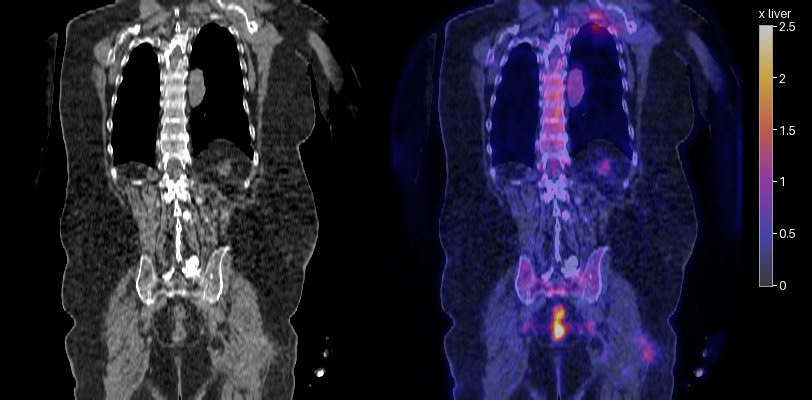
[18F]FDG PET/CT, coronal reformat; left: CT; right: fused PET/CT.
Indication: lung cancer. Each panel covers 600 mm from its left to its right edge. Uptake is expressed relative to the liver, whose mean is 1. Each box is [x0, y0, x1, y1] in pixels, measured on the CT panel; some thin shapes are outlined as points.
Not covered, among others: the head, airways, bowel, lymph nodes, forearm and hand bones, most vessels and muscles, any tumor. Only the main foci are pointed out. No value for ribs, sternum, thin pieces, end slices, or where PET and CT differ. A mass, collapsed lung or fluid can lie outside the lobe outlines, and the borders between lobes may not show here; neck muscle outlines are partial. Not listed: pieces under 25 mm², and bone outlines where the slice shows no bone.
The plane lies in the back part of the trunk.
Left kidney: [220, 162, 230, 174]. Left lower lobe, [190, 25, 251, 155], mean uptake 0.2 times the liver's. The right lower lobe is at [113, 44, 159, 165], mean uptake 0.2 times the liver's. The aorta is at [188, 69, 206, 105], mean uptake 0.8 times the liver's. The left deep back muscles are at [183, 197, 216, 255] and [180, 12, 194, 30], mean uptake 0.4 times the liver's. Right deep back muscles [130, 191, 173, 271] and [160, 19, 174, 40]: mean uptake 0.4 times the liver's. Left gluteus maximus [214, 278, 273, 396]: mean uptake 0.4 times the liver's. Right gluteus maximus [104, 269, 147, 399]: mean uptake 0.4 times the liver's. Left gluteus medius, [223, 256, 237, 286], mean uptake 0.3 times the liver's. Left ilium [204, 247, 228, 302]: mean uptake 0.7 times the liver's. Right ilium [136, 256, 154, 302]: mean uptake 0.8 times the liver's. Sacrum [148, 266, 206, 302]: mean uptake 0.8 times the liver's. The left scapula is at outline 218,0 224,3 225,6 231,3 232,6 239,6 240,9 243,9 247,21 255,22 256,30 250,33 247,22 245,21 245,16 242,15 242,12 237,11 236,8 221,8. Right scapula: outline 135,25 138,25 137,33 127,33 126,36 123,37 123,40 121,41 121,43 119,43 118,46 115,47 113,61 108,61 108,53 110,52 110,50 114,49 117,41 120,40 120,37 122,36 122,34 124,34 125,31 128,31 129,28 134,28. The vertebrae (parts of 16 levels) are at [174, 9, 178, 15] and [176, 22, 179, 30] and [171, 28, 192, 43] and [161, 41, 175, 55] and [179, 44, 185, 52] and [166, 56, 169, 71] and [174, 59, 183, 74] and [163, 75, 184, 90] and [163, 91, 184, 105] and [163, 103, 185, 121] and [161, 122, 186, 136] and [160, 134, 188, 155] and [163, 156, 167, 168] and [178, 156, 186, 168] and [159, 172, 193, 202] and [184, 191, 189, 202] and [162, 194, 166, 202] and [174, 200, 186, 218] and [187, 212, 190, 218] and [176, 219, 181, 233] and [176, 234, 179, 249] and [176, 250, 181, 261] and [186, 256, 195, 265], mean uptake 1.0 times the liver's. Right ribs: [129, 37, 160, 49] and [157, 53, 163, 61] and [122, 56, 128, 65] and [160, 69, 163, 80] and [116, 75, 121, 83] and [160, 84, 163, 93] and [111, 97, 115, 105] and [107, 122, 111, 130] and [108, 144, 112, 152] and [111, 169, 115, 177] and [133, 178, 148, 186]. Left ribs at [211, 16, 217, 18] and [194, 28, 199, 33] and [229, 28, 238, 36] and [187, 44, 191, 49] and [237, 44, 242, 52] and [185, 56, 187, 65] and [240, 59, 246, 71] and [243, 78, 248, 90] and [243, 100, 248, 111] and [250, 125, 254, 136] and [254, 153, 258, 165] and [245, 178, 249, 186].
There is a focus of increased uptake in the chest, left of the midline (peak uptake 1.5 times the liver's mean), at [214, 25, 217, 27].
There is also increased uptake at [175, 312, 184, 336] (peak over 2.5 x liver, where the scale ends).